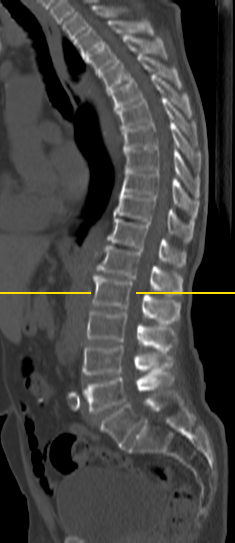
Sagittal CT along the spine; the yellow line, broken over the vertebra, marks the level of the next picture.
The line runs through the body of L2.
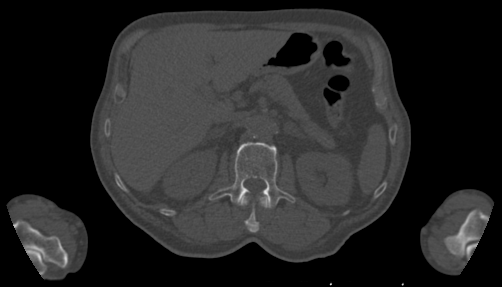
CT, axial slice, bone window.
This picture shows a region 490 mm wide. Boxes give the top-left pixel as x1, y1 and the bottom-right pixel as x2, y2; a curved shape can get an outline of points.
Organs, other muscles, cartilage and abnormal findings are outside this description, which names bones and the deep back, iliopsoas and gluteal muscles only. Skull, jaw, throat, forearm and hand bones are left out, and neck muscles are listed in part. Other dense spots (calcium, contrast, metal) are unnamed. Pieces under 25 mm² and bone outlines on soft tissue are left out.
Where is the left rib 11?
At x1=374 y1=181 x2=387 y2=196.
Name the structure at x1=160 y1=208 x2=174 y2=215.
Right rib 12.
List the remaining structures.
Right paraspinal muscles: x1=178 y1=202 x2=244 y2=240
Right psoas muscle: x1=217 y1=156 x2=228 y2=183
Right rib 9: x1=115 y1=91 x2=124 y2=100
Left rib 10: x1=389 y1=124 x2=396 y2=143
Left paraspinal muscles: x1=262 y1=202 x2=325 y2=244
Right rib 10: x1=105 y1=119 x2=110 y2=135
Right humerus: x1=14 y1=220 x2=68 y2=267
L2: x1=209 y1=142 x2=294 y2=206
Left psoas muscle: x1=282 y1=156 x2=293 y2=189
Part of L1: x1=246 y1=211 x2=257 y2=232 and x1=260 y1=197 x2=267 y2=206 and x1=242 y1=196 x2=247 y2=204
Left humerus: x1=445 y1=210 x2=488 y2=257
Right rib 11: x1=115 y1=173 x2=127 y2=190